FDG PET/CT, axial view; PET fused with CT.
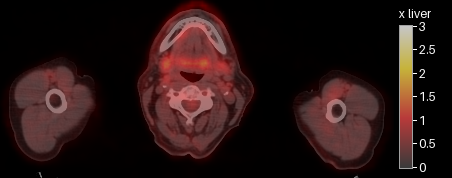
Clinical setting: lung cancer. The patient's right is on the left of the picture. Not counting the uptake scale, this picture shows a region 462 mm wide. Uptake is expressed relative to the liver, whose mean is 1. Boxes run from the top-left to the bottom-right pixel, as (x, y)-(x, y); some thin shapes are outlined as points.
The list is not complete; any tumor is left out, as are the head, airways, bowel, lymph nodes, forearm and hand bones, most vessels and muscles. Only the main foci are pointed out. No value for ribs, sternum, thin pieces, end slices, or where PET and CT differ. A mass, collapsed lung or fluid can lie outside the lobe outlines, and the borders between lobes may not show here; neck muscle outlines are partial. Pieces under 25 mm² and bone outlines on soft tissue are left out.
Level of the middle cervical spine.
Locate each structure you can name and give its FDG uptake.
Anatomy and uptake:
Left humerus: (326, 98)-(345, 122); mean uptake 0.3 times the liver's
Right humerus: (45, 88)-(66, 112); mean uptake 0.3 times the liver's
Cervical vertebra: (167, 85)-(213, 124); mean uptake 0.7 times the liver's